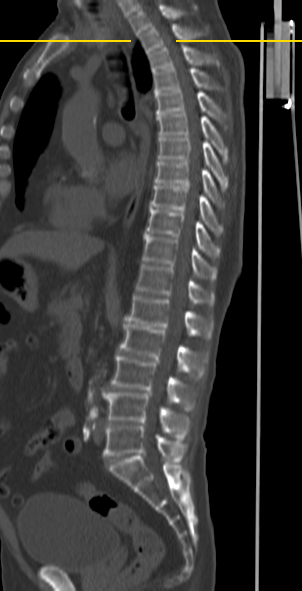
The yellow line on this side view shows where the following axial slice lies.
Level: T2.
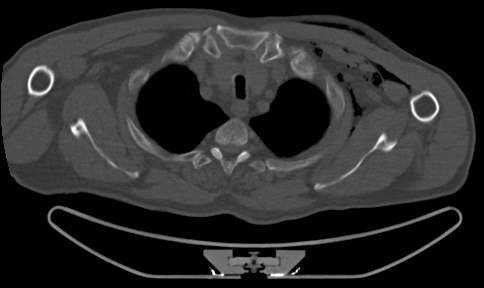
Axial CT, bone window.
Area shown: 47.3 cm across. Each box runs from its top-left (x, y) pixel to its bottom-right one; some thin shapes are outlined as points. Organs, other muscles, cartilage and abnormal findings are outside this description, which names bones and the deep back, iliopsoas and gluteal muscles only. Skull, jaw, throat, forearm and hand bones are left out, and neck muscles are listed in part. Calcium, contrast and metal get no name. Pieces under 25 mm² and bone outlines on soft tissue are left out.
T2: (215, 119) to (247, 144) and (215, 154) to (250, 175). Part of T3: (194, 156) to (210, 167) and (251, 160) to (263, 171) and (211, 148) to (222, 156) and (240, 151) to (247, 155). Left rib 1: (291, 53) to (313, 78). Left rib 2: (326, 77) to (344, 116). The left rib 3 is at outline (318, 154) (320, 154) (319, 158) (313, 162) (290, 170) (271, 168) (265, 163) (269, 161) (274, 166) (281, 162) (300, 162). Right rib 1: (161, 39) to (192, 62). Right rib 2: (129, 69) to (148, 91). The right rib 3 is at outline (127, 117) (159, 149) (157, 153) (160, 156) (179, 156) (195, 151) (202, 153) (191, 161) (163, 159) (135, 141) (127, 125). The sternum is at (214, 25) to (270, 50). The left clavicle is at (259, 40) to (284, 62). Right clavicle at (201, 35) to (220, 57). Left humerus at (410, 90) to (439, 122). Right humerus at (27, 64) to (54, 97). The left scapula is at outline (383, 132) (396, 140) (390, 150) (371, 152) (348, 176) (323, 188) (315, 188) (316, 183) (328, 183) (354, 167). Right scapula: outline (80, 117) (96, 146) (118, 167) (137, 172) (136, 176) (132, 177) (123, 170) (113, 167) (85, 135) (79, 138) (73, 135) (71, 124). The left paraspinal muscles are at (232, 165) to (268, 193). Right paraspinal muscles: (186, 162) to (222, 192).